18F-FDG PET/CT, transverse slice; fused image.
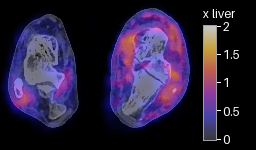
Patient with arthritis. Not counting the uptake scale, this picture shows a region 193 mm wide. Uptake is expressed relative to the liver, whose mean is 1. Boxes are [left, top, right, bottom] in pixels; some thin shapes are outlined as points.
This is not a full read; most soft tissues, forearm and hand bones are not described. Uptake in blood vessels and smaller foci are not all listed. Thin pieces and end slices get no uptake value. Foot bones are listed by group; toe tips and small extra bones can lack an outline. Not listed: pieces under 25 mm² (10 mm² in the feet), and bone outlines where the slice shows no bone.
Ankle or foot level.
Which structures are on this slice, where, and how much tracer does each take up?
The right fibula is at [14, 76, 25, 95]. Left tarsal bones [122, 24, 170, 117]: mean uptake 0.2 times the liver's. Right tarsal bones [23, 33, 65, 117]: mean uptake 0.1 times the liver's.
There is a focus of increased uptake in the left ankle or foot, next to the left tarsal bones (peak uptake 1.4 times the liver's mean), at [118, 31, 137, 80]. Focal uptake in the left ankle or foot, next to the left tarsal bones, at [157, 65, 181, 107]: peak uptake 1.3 times the liver's mean. Focal uptake in the left ankle or foot, next to the left tarsal bones, at [153, 22, 183, 55]: peak uptake 1.2 times the liver's mean. A focus of increased uptake lies in the right ankle or foot, next to the right fibula, at [15, 90, 30, 105]; peak uptake 1.1 times the liver's mean. A blood vessel, other physiologic uptake, inflammation or a lesion can look like this.